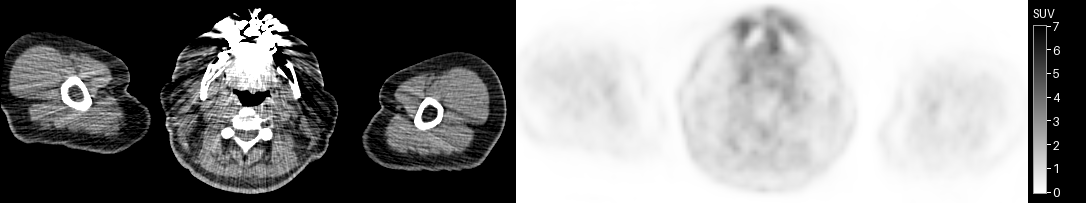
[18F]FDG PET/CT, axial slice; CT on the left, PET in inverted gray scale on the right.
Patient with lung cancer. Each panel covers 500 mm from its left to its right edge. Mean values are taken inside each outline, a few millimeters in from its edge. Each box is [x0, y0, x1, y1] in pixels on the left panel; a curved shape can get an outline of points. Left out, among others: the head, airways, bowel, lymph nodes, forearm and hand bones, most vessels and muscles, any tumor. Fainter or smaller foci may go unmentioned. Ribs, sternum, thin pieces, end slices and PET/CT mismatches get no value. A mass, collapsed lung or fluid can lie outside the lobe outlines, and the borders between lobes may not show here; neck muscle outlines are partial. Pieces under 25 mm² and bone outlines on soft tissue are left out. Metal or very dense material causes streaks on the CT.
Level of the upper cervical spine.
Left humerus [415, 97, 442, 129]: mean SUV 0.6. Right humerus [61, 76, 91, 110]: mean SUV 0.8. Cervical vertebrae (parts of two levels) at [240, 108, 254, 115] and [232, 116, 268, 128] and [221, 128, 233, 138] and [235, 128, 271, 151].
A focus of increased uptake lies at the level of the upper neck, over 4 cm in front of the spine, near the midline, at [238, 26, 264, 63]; SUV up to 4.1 here. Focal uptake at the level of the upper neck, over 4 cm in front of the spine, at [218, 19, 240, 41]: SUV up to 4.0 here. Focal uptake at the level of the upper neck, over 4 cm in front of the spine, at [263, 18, 280, 33]: SUV up to 3.4 here. Focal uptake at the level of the upper neck, right of the midline, in front of the spine, at [225, 67, 235, 82]: SUV up to 3.1 here.